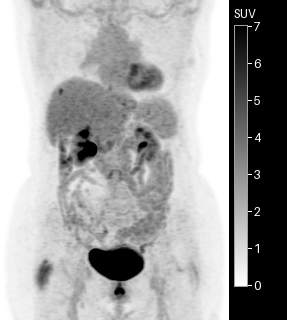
FDG PET maximum intensity projection (MIP), seen from the front, shoulders to thighs, in inverted gray scale.
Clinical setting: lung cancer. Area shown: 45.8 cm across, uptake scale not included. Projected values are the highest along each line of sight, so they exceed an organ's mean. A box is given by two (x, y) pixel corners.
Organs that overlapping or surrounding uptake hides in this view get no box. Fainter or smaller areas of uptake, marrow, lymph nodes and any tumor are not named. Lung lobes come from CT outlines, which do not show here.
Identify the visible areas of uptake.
Heart, (95, 51)-(165, 97), SUV up to 5.9 here. Liver (45, 77)-(134, 160): around SUV 3.4 as projected. Spleen (131, 96)-(180, 146): around SUV 2.7 as projected. Right kidney, (68, 121)-(98, 168), peak above the display maximum of SUV 7. Left kidney, (131, 125)-(162, 168), peak above the display maximum of SUV 7. The bladder is at (87, 243)-(145, 282), peak above the display maximum of SUV 7.
A focus of increased uptake lies over the lower lobe of the right lung, at (59, 88)-(63, 95); SUV up to 5.4 here. There is a focus of increased uptake over the right gluteus medius (SUV up to 5.4 here), at (39, 266)-(50, 284).
Further areas of uptake project over the abdomen or pelvis at (113, 281)-(125, 299), (60, 155)-(67, 164) and (66, 156)-(72, 161); brightest of these: peak above the display maximum of SUV 7.